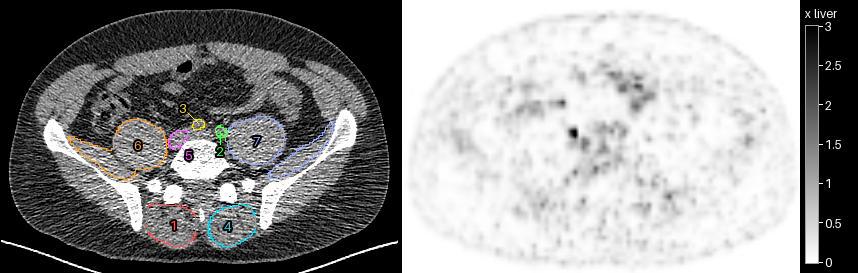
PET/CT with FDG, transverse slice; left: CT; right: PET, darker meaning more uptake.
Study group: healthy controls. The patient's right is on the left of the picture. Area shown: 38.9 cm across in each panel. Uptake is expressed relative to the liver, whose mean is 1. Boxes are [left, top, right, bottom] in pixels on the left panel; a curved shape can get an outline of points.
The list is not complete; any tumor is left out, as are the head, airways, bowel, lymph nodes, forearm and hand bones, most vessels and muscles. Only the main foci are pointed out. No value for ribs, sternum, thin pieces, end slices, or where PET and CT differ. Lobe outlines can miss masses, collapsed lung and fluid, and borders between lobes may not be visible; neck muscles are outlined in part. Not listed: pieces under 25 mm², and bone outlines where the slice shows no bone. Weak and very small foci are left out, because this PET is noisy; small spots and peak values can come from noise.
The slice passes through the pelvis.
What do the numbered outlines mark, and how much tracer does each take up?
1: right paraspinal muscles, about 0.2 x liver
2: left iliac artery
3: right common iliac artery
4: left paraspinal muscles, about 0.2 x liver
5: right iliac vein
6: right iliopsoas muscle, about 0.1 x liver
7: left psoas and iliacus, about 0.1 x liver
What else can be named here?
Left iliac vein: [187, 128, 215, 140]
Left gluteus medius: outline 339,150 346,152 348,161 331,188 295,214 279,217 276,209 284,193; about 0.2 x liver
Right gluteus medius: outline 58,155 83,165 114,190 124,204 126,215 115,217 76,191 56,166; about 0.2 x liver
Left iliac bone: outline 341,108 348,108 354,116 355,137 351,146 342,147 285,189 275,202 271,223 262,229 259,224 262,189 270,182 291,178 321,154 332,137; about 0.5 x liver
Right iliac bone: outline 51,116 60,122 64,137 82,156 116,181 131,182 137,187 141,205 138,231 132,226 124,199 109,183 81,161 63,152 51,151 47,146 44,128; about 0.6 x liver
Sacrum: [164, 185, 181, 197] and [147, 179, 161, 192] and [241, 179, 254, 192] and [222, 184, 234, 194]
Vertebra: [172, 139, 227, 178] and [221, 193, 232, 201] and [167, 196, 180, 203] and [199, 210, 203, 220]; about 0.7 x liver